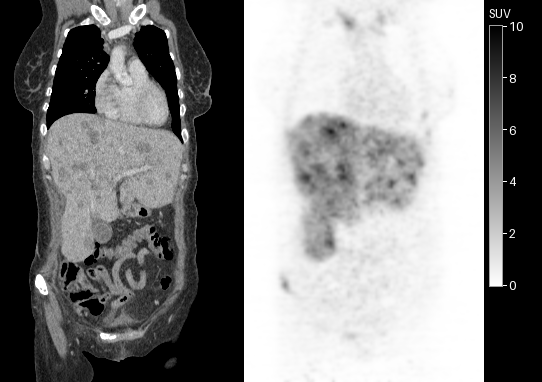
[18F]FDG PET/CT, coronal view; CT on the left, PET in inverted gray scale on the right.
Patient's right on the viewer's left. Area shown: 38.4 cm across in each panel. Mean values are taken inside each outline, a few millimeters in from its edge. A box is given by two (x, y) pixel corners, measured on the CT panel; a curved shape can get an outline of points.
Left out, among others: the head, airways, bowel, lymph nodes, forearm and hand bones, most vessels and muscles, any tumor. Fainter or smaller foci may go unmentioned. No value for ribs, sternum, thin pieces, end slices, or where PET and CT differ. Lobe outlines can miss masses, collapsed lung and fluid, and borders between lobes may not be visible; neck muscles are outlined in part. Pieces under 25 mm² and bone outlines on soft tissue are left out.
The plane lies in the front part of the trunk.
Bladder: (103, 312)-(113, 324). The gallbladder is at (91, 218)-(110, 242), mean SUV 1.0. Liver, (47, 113)-(181, 261) and (97, 136)-(107, 147) and (75, 184)-(79, 186), mean SUV 3.2. Lower lobe of the left lung: (176, 133)-(180, 137). Lower lobe of the right lung: (47, 118)-(56, 127). Middle lobe of the right lung, (47, 75)-(98, 118), mean SUV 0.4. Upper lobe of the left lung outline (146, 25) (152, 25) (161, 30) (166, 39) (168, 57) (173, 64) (175, 76) (179, 132) (175, 133) (171, 127) (171, 110) (169, 109) (165, 89) (147, 70) (132, 43) (136, 32) (141, 30) (141, 26): mean SUV 0.3. Upper lobe of the right lung (55, 24)-(109, 76): mean SUV 0.4. Stomach with its contents, (133, 204)-(150, 217), mean SUV 1.5. Left lobe of the thyroid at (117, 0)-(131, 6). Right lobe of the thyroid: (111, 0)-(116, 6). Heart muscle (136, 84)-(168, 125): mean SUV 1.0. Right atrium, (94, 71)-(115, 111), mean SUV 1.1. The left ventricle is at (146, 93)-(164, 122), mean SUV 1.1. Right ventricle, (105, 71)-(152, 125), mean SUV 1.3. Aorta, (110, 47)-(126, 83), mean SUV 0.9. Portal or splenic vein: (116, 170)-(135, 178). Pulmonary artery (129, 59)-(143, 70): mean SUV 1.0. The right iliopsoas muscle is at (51, 298)-(60, 322). Right iliac bone (34, 273)-(47, 294): mean SUV 3.1. Right pubic bone near the pubic tubercle at (100, 333)-(114, 338). Left clavicle, (129, 4)-(145, 23), mean SUV 1.4. The right clavicle is at (91, 5)-(108, 23), mean SUV 1.9. Right ribs at (80, 19)-(87, 24) and (65, 29)-(68, 36) and (58, 50)-(61, 57) and (51, 65)-(55, 74) and (47, 88)-(50, 95) and (43, 103)-(48, 110) and (41, 124)-(46, 134) and (43, 156)-(46, 160). The left ribs are at (164, 30)-(168, 38) and (169, 53)-(173, 59) and (175, 68)-(179, 79) and (178, 89)-(182, 98) and (179, 104)-(184, 115) and (181, 129)-(187, 142).
There is increased uptake at (54, 157)-(109, 192), (75, 119)-(110, 154), (80, 231)-(89, 247), (56, 143)-(65, 156), (133, 147)-(148, 155) and (82, 198)-(90, 207) (brightest of these: SUV up to 8.8 here).